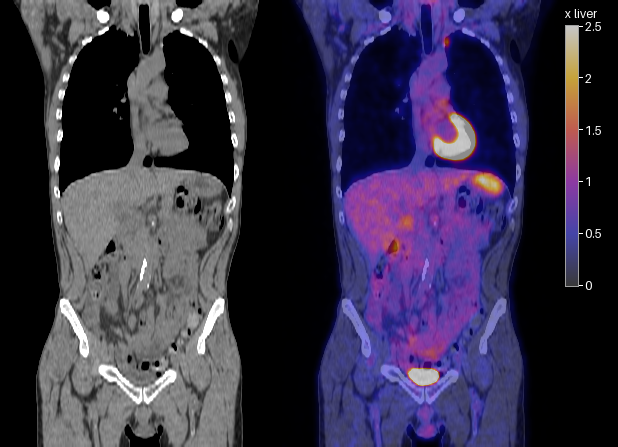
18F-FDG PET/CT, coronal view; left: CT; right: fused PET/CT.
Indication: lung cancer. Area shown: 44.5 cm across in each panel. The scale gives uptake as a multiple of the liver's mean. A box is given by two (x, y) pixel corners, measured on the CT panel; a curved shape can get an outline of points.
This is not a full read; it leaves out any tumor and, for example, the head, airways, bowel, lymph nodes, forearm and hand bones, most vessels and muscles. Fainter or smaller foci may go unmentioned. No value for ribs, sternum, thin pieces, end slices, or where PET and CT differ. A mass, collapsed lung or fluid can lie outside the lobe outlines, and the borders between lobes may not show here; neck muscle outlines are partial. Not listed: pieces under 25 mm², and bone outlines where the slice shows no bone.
The plane lies in the middle of the trunk.
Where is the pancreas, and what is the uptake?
At (161, 194)-(172, 218) and (127, 231)-(142, 240); mean uptake 0.8 times the liver's.
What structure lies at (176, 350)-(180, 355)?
Left external iliac or femoral artery.
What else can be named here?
Left ribs: (181, 28)-(191, 37) and (199, 41)-(207, 46) and (214, 56)-(219, 65) and (221, 75)-(227, 83) and (225, 94)-(230, 102) and (229, 113)-(234, 121) and (231, 134)-(237, 146) and (234, 166)-(237, 180) and (228, 197)-(235, 212)
Left thyroid lobe: (150, 0)-(158, 24)
Right ribs: (99, 28)-(107, 33) and (83, 38)-(90, 46) and (69, 56)-(75, 62) and (63, 75)-(68, 80) and (59, 91)-(63, 99) and (56, 109)-(61, 118) and (57, 131)-(62, 140) and (55, 156)-(58, 171) and (55, 188)-(59, 196) and (57, 213)-(61, 224)
Right middle lobe: (63, 100)-(129, 133); mean uptake 0.2 times the liver's
Left lower lobe: (156, 125)-(232, 193); mean uptake 0.3 times the liver's
Right gluteus minimus: (63, 319)-(76, 355); mean uptake 0.3 times the liver's
Right lower lobe: (59, 128)-(133, 193) and (143, 156)-(150, 165); mean uptake 0.2 times the liver's
Left external iliac or femoral vein: (171, 356)-(178, 368)
Right pubic bone: outline (99, 366) (112, 366) (113, 369) (117, 369) (122, 378) (126, 378) (129, 384) (133, 384) (134, 388) (140, 388) (142, 397) (140, 402) (135, 402) (115, 380) (107, 380) (103, 374) (100, 374); mean uptake 0.5 times the liver's
Left ilium: outline (219, 297) (223, 300) (222, 312) (216, 316) (209, 333) (206, 334) (204, 352) (198, 352) (198, 341) (206, 327) (212, 306); mean uptake 0.3 times the liver's
Left gluteus medius: (216, 331)-(233, 362); mean uptake 0.3 times the liver's
Right common iliac artery: (135, 284)-(142, 299)
Right atrium: (130, 119)-(145, 149); mean uptake 0.7 times the liver's
Inferior vena cava: (127, 150)-(146, 177) and (128, 213)-(135, 227); mean uptake 0.6 times the liver's
Left upper lobe: (163, 31)-(229, 133); mean uptake 0.2 times the liver's away from the focus
Aorta: (138, 56)-(165, 83) and (140, 256)-(152, 283) and (140, 97)-(147, 105); mean uptake 0.7 times the liver's
Right gluteus medius: (42, 328)-(62, 374); mean uptake 0.3 times the liver's
Right external iliac artery: (108, 344)-(112, 349)
Left ventricle: (161, 125)-(183, 149); mean uptake 2.3 times the liver's
Left pubic bone: outline (170, 369) (175, 372) (174, 380) (165, 383) (164, 387) (158, 391) (150, 402) (144, 402) (143, 388) (147, 388) (148, 384) (154, 384); mean uptake 0.5 times the liver's
Left gluteus minimus: (208, 319)-(222, 362); mean uptake 0.3 times the liver's
Left clavicle: (172, 9)-(182, 21)
Right thyroid lobe: (131, 0)-(137, 21)
Left atrium: (144, 113)-(169, 146); mean uptake 1.3 times the liver's
Right iliopsoas: (85, 328)-(107, 362) and (75, 381)-(91, 396); mean uptake 0.4 times the liver's
Right ilium: outline (60, 300) (68, 300) (73, 309) (74, 315) (85, 334) (88, 344) (87, 355) (82, 355) (80, 352) (80, 338) (67, 316) (61, 312); mean uptake 0.5 times the liver's
Right clavicle: (97, 9)-(107, 21)
Stomach: (181, 172)-(221, 196); mean uptake 1.7 times the liver's
Left iliopsoas: (181, 322)-(208, 390); mean uptake 0.3 times the liver's
Pulmonary artery: (145, 81)-(167, 99); mean uptake 0.8 times the liver's
Myocardium: outline (174, 119) (176, 122) (182, 122) (188, 131) (191, 146) (186, 152) (180, 152) (179, 155) (161, 155) (159, 147) (162, 150) (177, 150) (184, 143) (181, 131) (174, 124) (171, 124); peak above 2.5 times the liver's mean, the top of the scale
Urinary bladder: (121, 369)-(155, 383); peak above 2.5 times the liver's mean, the top of the scale
Right external iliac or femoral vein: (109, 350)-(113, 362)
Right upper lobe: (64, 25)-(139, 105); mean uptake 0.2 times the liver's
Liver: (63, 169)-(188, 268); here 1.0 times the whole liver's mean
Focal uptake at the edge of the left upper lobe, at (162, 38)-(166, 46): peak uptake 1.8 times the liver's mean.